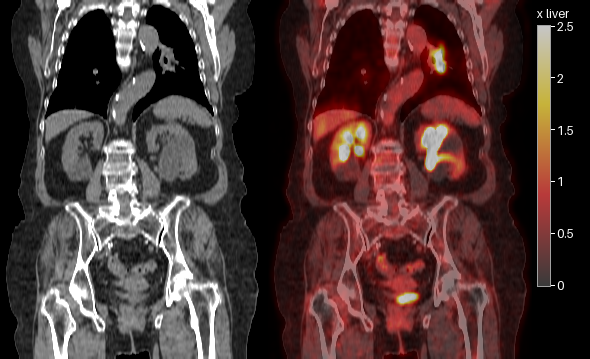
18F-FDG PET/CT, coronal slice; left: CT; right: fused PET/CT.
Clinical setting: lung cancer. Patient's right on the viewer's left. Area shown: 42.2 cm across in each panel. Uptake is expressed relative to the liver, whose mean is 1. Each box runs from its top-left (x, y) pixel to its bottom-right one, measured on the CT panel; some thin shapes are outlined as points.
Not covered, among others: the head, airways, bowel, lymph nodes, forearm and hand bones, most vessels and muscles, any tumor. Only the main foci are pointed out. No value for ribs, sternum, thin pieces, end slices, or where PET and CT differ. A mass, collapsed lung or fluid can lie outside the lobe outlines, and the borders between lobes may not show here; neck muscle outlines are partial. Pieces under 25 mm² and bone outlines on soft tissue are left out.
The plane lies in the back part of the trunk.
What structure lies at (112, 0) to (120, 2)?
Right deep back muscles.
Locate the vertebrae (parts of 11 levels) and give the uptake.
At (120, 0) to (139, 8) and (111, 6) to (123, 15) and (132, 6) to (139, 15) and (118, 19) to (134, 36) and (116, 34) to (132, 46) and (117, 47) to (130, 58) and (118, 59) to (128, 65) and (114, 140) to (127, 146) and (104, 147) to (134, 164) and (104, 169) to (134, 189) and (124, 184) to (136, 196) and (108, 190) to (116, 199) and (99, 200) to (118, 214) and (130, 200) to (150, 211); mean uptake 0.8 times the liver's.
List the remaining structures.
Spleen: (153, 97) to (211, 127); mean uptake 0.7 times the liver's
Left ribs: (154, 0) to (169, 5) and (140, 6) to (145, 18) and (180, 12) to (187, 24) and (135, 22) to (138, 27) and (189, 31) to (195, 40) and (195, 47) to (200, 52) and (199, 59) to (203, 68) and (200, 75) to (204, 83) and (205, 87) to (209, 99) and (213, 106) to (216, 115) and (216, 125) to (218, 133)
Right scapula: outline (57, 0) (69, 0) (70, 5) (66, 5) (65, 6) (65, 8) (62, 8) (61, 9) (61, 11) (60, 12) (60, 15) (59, 15) (58, 16) (58, 18) (57, 18) (56, 19) (56, 21) (55, 22) (55, 27) (54, 28) (54, 33) (53, 34) (53, 36) (52, 37) (52, 52) (51, 52) (50, 53) (49, 58) (48, 59) (48, 61) (47, 62) (47, 68) (48, 69) (49, 69) (49, 74) (45, 74) (45, 66) (46, 65) (46, 62) (47, 61) (48, 56) (49, 55) (49, 53) (50, 52) (50, 50) (51, 49) (51, 44) (52, 43) (52, 37) (53, 36) (53, 31) (54, 30) (54, 25) (55, 24) (55, 19) (56, 18) (56, 16) (57, 16) (58, 15) (58, 12) (59, 11) (59, 6) (58, 5)
Left inferior pubic (ischiopubic) ramus and ischium: (154, 315) to (162, 327)
Urinary bladder: (135, 293) to (145, 302)
Left kidney: (146, 125) to (196, 177); mean uptake 1.2 times the liver's
Right upper lobe: (67, 9) to (113, 49); mean uptake 0.2 times the liver's
Right femur: (41, 287) to (75, 358); mean uptake 0.3 times the liver's
Liver: (45, 109) to (91, 143); mean uptake on this slice 1.0 times the whole liver's mean
Right psoas: (86, 162) to (101, 202); mean uptake 0.4 times the liver's
Sacrum: (91, 209) to (162, 249); mean uptake 0.5 times the liver's
Aorta: (112, 72) to (155, 124) and (138, 25) to (158, 55); mean uptake 0.7 times the liver's
Right gluteus minimus: outline (73, 253) (75, 261) (72, 268) (71, 277) (65, 286) (61, 286) (62, 281) (67, 274)
Left lower lobe: outline (154, 53) (158, 56) (158, 68) (165, 69) (169, 75) (178, 74) (180, 68) (178, 56) (195, 56) (197, 74) (203, 87) (205, 99) (212, 111) (207, 105) (198, 102) (197, 99) (192, 99) (191, 96) (183, 96) (182, 93) (168, 93) (167, 96) (162, 96) (161, 99) (149, 102) (145, 108) (140, 109) (136, 118) (132, 118) (136, 103) (152, 90) (155, 83); mean uptake 0.3 times the liver's
Right ilium, acetabulum and ischium: outline (68, 203) (78, 203) (82, 211) (90, 215) (90, 227) (96, 240) (97, 249) (94, 250) (93, 255) (87, 262) (87, 277) (93, 293) (93, 305) (96, 314) (104, 322) (104, 330) (97, 330) (91, 315) (83, 314) (80, 311) (79, 303) (72, 296) (69, 289) (77, 264) (80, 231) (71, 212) (66, 211) (65, 206); mean uptake 0.5 times the liver's
Left ilium and acetabulum: (159, 197) to (192, 305); mean uptake 0.4 times the liver's
Left gluteus medius: (182, 206) to (218, 277); mean uptake 0.3 times the liver's
Right ribs: (79, 3) to (98, 15) and (100, 3) to (111, 11) and (69, 16) to (75, 27) and (111, 16) to (116, 24) and (113, 28) to (115, 33) and (62, 34) to (67, 40) and (58, 47) to (63, 55) and (56, 56) to (60, 71) and (53, 75) to (56, 90) and (45, 97) to (47, 108) and (39, 119) to (43, 130) and (40, 150) to (43, 155)
Left scapula: outline (190, 0) (214, 0) (213, 5) (207, 6) (207, 11) (208, 15) (212, 16) (213, 19) (215, 49) (218, 53) (219, 66) (217, 77) (215, 77) (214, 59) (208, 43) (203, 16) (200, 9) (195, 8); mean uptake 0.4 times the liver's
Left psoas: (137, 159) to (158, 196); mean uptake 0.3 times the liver's
Right kidney: (61, 122) to (103, 180); mean uptake 1.4 times the liver's
Left gluteus minimus: outline (183, 243) (185, 249) (188, 250) (189, 255) (193, 259) (194, 264) (199, 268) (202, 277) (196, 277) (196, 275) (190, 271) (182, 252)
Left femur: (174, 278) to (220, 358); mean uptake 0.3 times the liver's
Right gluteus medius: (41, 212) to (72, 289); mean uptake 0.4 times the liver's
Left upper lobe: (146, 6) to (195, 55); mean uptake 0.2 times the liver's
Right lower lobe: (46, 41) to (120, 118); mean uptake 0.3 times the liver's
Increased uptake in or close to the left kidney lies at (154, 125) to (178, 171); peak over 2.5 x liver, where the scale ends. On PET there is increased uptake at (71, 131) to (85, 161), (86, 147) to (95, 155) and (88, 125) to (97, 139), in or next to the right kidney (brightest of these: peak over 2.5 x liver, where the scale ends).
Focal uptake in the chest, left of the midline, next to the left lower lobe and the left upper lobe, at (162, 47) to (177, 74): peak over 2.5 x liver, where the scale ends.